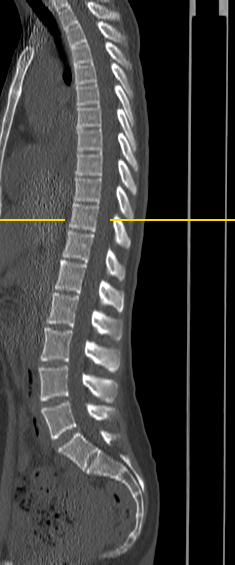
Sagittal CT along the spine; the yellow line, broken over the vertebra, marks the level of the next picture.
Level: T11.
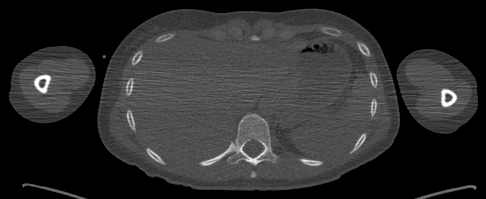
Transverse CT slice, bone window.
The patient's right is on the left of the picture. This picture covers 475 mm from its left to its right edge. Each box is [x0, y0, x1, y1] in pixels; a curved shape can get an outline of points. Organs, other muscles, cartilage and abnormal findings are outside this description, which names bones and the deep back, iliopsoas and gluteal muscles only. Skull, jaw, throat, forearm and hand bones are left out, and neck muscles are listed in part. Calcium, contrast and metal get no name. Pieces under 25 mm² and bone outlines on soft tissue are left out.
[{"structure": "T11 vertebra", "location": "[228, 114, 277, 164]"}, {"structure": "left 6th rib", "location": "[322, 27, 339, 35]"}, {"structure": "left 7th rib", "location": "[357, 42, 368, 55]"}, {"structure": "left 8th rib", "location": "[369, 71, 376, 86]"}, {"structure": "left 9th rib", "location": "[371, 97, 376, 115]"}, {"structure": "left 10th rib", "location": "[351, 133, 365, 152]"}, {"structure": "left 11th rib", "location": "[302, 159, 322, 164]"}, {"structure": "right 6th rib", "location": "[157, 33, 174, 41]"}, {"structure": "right 7th rib", "location": "[132, 51, 142, 64]"}, {"structure": "right 8th rib", "location": "[126, 77, 133, 95]"}, {"structure": "right 9th rib", "location": "[126, 110, 134, 130]"}, {"structure": "right 10th rib", "location": "[146, 148, 164, 163]"}, {"structure": "right 11th rib", "location": "[198, 143, 235, 166]"}, {"structure": "left humerus", "location": "[440, 88, 457, 107]"}, {"structure": "right humerus", "location": "[33, 74, 51, 93]"}, {"structure": "left deep back muscles", "location": "[258, 159, 307, 178]"}, {"structure": "right deep back muscles", "location": "[205, 162, 250, 177]"}]